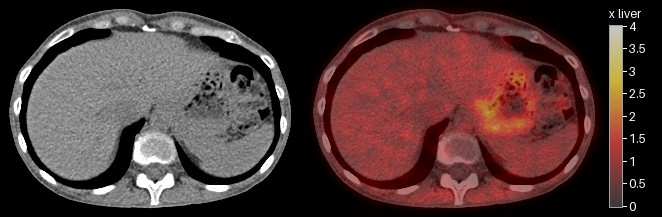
18F-FDG PET/CT, transverse slice; CT on the left, PET fused with CT on the right.
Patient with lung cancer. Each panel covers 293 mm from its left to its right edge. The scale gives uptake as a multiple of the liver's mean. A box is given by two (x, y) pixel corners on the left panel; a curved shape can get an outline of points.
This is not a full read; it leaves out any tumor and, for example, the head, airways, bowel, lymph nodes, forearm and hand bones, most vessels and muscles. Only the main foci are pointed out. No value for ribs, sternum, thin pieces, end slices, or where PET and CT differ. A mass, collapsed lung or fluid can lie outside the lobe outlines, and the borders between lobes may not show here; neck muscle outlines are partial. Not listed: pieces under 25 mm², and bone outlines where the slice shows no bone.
Lower chest and upper abdomen.
Liver (26, 33)-(218, 178): mean uptake on this slice 1.0 times the whole liver's mean. Left lower lobe at outline (229, 45) (244, 48) (259, 57) (268, 68) (278, 97) (279, 132) (275, 147) (255, 172) (233, 183) (211, 184) (189, 175) (177, 147) (191, 166) (202, 173) (214, 179) (232, 179) (255, 168) (276, 138) (273, 94) (268, 80) (252, 64) (222, 55) (219, 50). Right lower lobe: outline (140, 120) (142, 124) (133, 136) (127, 167) (116, 181) (101, 187) (74, 187) (55, 178) (84, 182) (101, 176) (116, 161) (125, 130) and outline (57, 43) (65, 43) (67, 47) (55, 53) (34, 77) (24, 108) (25, 135) (43, 169) (29, 153) (20, 126) (20, 110) (26, 79). Right middle lobe at (60, 30)-(108, 46). The left upper lobe is at (203, 37)-(232, 50). The spleen is at (185, 123)-(273, 176), mean uptake 0.9 times the liver's. Stomach (165, 62)-(238, 141): mean uptake 1.5 times the liver's; in or next to it: peak uptake 2.4 times the liver's mean. The aorta is at (149, 111)-(171, 130), mean uptake 0.8 times the liver's. The inferior vena cava is at (119, 103)-(135, 118). The left deep back muscles are at (162, 184)-(207, 206), mean uptake 1.1 times the liver's. Right deep back muscles (109, 185)-(148, 206): mean uptake 1.1 times the liver's. Vertebrae (parts of two levels): (134, 142)-(159, 162) and (137, 173)-(145, 183) and (165, 173)-(173, 184) and (137, 179)-(171, 204). Right ribs: (51, 30)-(71, 46) and (20, 67)-(31, 81) and (14, 97)-(21, 113) and (19, 133)-(25, 150) and (40, 170)-(54, 183) and (92, 187)-(113, 193). Left ribs: (226, 33)-(238, 42) and (260, 56)-(272, 67) and (276, 85)-(282, 98) and (280, 116)-(285, 132) and (262, 154)-(273, 172) and (206, 185)-(228, 190).